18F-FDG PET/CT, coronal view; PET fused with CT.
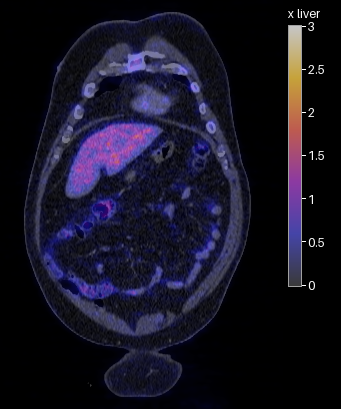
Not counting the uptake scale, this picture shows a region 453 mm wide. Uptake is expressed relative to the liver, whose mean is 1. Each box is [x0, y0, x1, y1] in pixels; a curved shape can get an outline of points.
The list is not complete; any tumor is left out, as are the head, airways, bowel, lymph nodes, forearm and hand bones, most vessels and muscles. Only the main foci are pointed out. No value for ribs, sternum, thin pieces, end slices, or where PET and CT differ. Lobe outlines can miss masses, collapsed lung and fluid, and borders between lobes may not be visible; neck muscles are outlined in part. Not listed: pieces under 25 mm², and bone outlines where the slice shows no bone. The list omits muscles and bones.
The plane lies in the front part of the trunk.
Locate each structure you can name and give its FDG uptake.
Anatomy and uptake:
Liver: [65, 124, 162, 198]; here 1.0 times the whole liver's mean
Right middle lobe: [99, 83, 118, 93]
Left upper lobe: [174, 75, 186, 82]
Right upper lobe: [104, 79, 119, 83]
Stomach: [151, 141, 173, 162] and [125, 171, 134, 179]; mean uptake 0.1 times the liver's
Right ventricle: [132, 83, 169, 115]; mean uptake 0.4 times the liver's